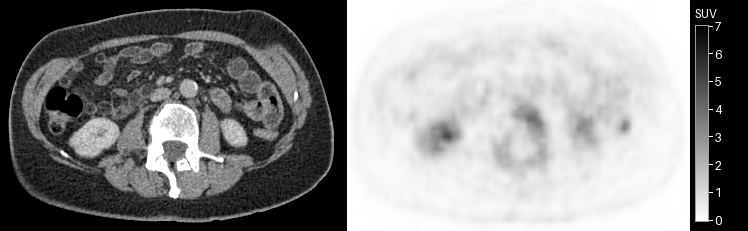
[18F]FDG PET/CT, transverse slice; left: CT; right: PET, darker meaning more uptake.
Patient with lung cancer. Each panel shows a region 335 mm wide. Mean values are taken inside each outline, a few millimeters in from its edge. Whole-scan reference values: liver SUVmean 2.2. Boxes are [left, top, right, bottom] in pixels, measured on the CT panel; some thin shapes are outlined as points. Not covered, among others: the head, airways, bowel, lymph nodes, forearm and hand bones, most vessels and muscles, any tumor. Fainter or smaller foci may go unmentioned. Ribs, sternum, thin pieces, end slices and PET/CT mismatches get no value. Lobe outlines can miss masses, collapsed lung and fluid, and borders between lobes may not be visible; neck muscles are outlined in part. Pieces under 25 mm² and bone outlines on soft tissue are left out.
The slice passes through the abdomen.
[{"structure": "left kidney", "location": "[221, 119, 247, 146]", "uptake": "SUVmean about 2.5, similar to the liver"}, {"structure": "right kidney", "location": "[69, 117, 119, 156]", "uptake": "SUVmean about 3.0, above the liver"}, {"structure": "aorta", "location": "[180, 79, 197, 96]", "uptake": "SUVmean about 1.4, below the liver"}, {"structure": "inferior vena cava", "location": "[152, 88, 170, 99]"}, {"structure": "left deep back muscles", "location": "[181, 162, 236, 196]", "uptake": "SUVmean about 0.5"}, {"structure": "right deep back muscles", "location": "[108, 160, 164, 195]", "uptake": "SUVmean about 0.4"}, {"structure": "left psoas", "location": "[201, 111, 219, 150]", "uptake": "SUVmean about 0.6"}, {"structure": "right psoas", "location": "[118, 114, 142, 149]", "uptake": "SUVmean about 0.6"}, {"structure": "vertebrae (parts of two levels)", "location": "[146, 103, 222, 170] and outline 158,157 165,160 168,172 176,180 176,187 179,192 174,198 169,195 171,179 168,174 154,169 and [177, 159, 188, 169]", "uptake": "SUVmean about 2.1"}]
On PET there is increased uptake at [95, 129, 104, 139], in or next to the right kidney (peak SUV 4.9 in this picture).